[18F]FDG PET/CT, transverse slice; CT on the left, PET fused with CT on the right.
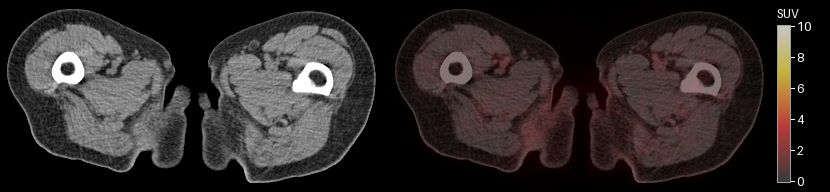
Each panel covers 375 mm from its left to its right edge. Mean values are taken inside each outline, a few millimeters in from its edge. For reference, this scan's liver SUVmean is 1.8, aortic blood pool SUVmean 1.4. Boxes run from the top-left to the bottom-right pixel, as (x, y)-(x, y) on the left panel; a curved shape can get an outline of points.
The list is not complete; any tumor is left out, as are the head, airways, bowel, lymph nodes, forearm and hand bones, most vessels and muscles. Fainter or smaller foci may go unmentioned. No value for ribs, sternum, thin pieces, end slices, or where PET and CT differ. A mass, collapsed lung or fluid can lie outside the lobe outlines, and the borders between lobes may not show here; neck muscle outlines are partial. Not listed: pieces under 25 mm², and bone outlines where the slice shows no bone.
Upper thighs.
| Structure | Location | Uptake |
|---|---|---|
| left gluteus maximus | (257, 105)-(332, 164) | SUVmean 0.5 |
| right gluteus maximus | (62, 99)-(130, 153) | SUVmean 0.4 |
| left femur | (292, 62)-(332, 94) | SUVmean 0.6 |
| right femur | (52, 51)-(83, 83) | SUVmean 0.5 |